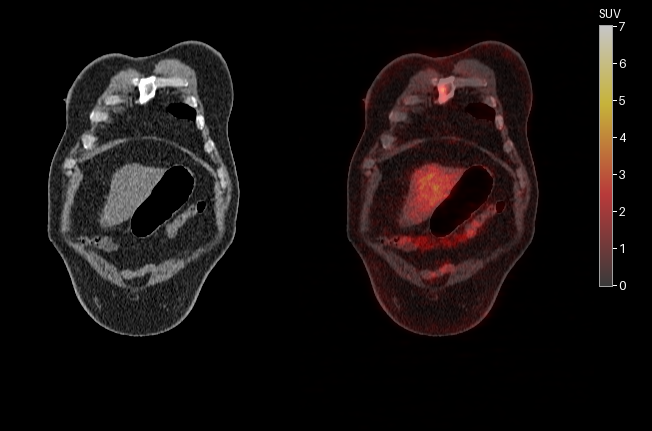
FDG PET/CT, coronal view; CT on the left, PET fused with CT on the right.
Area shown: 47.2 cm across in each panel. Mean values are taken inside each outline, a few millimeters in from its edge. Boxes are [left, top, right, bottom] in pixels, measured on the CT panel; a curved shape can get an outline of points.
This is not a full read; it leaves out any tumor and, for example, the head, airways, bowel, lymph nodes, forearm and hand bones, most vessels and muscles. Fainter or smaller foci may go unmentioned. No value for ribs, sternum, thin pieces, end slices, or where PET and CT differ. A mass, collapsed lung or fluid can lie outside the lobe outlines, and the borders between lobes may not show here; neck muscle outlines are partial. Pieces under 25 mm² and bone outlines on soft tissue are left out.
The plane lies in the front part of the trunk.
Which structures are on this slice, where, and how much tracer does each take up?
Liver at [101, 163, 165, 226]. The left upper lobe is at [168, 105, 194, 119]. Stomach: [129, 165, 194, 237]. The sternum is at [138, 77, 155, 102]. The left ribs are at [192, 97, 196, 106] and [198, 116, 203, 126].